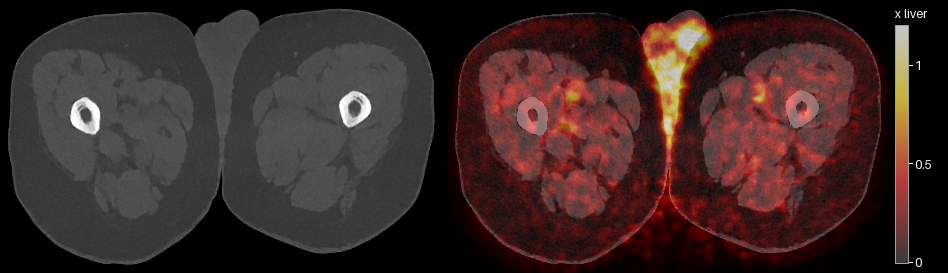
18F-FDG PET/CT, axial view (bone window); left: CT; right: fused PET/CT.
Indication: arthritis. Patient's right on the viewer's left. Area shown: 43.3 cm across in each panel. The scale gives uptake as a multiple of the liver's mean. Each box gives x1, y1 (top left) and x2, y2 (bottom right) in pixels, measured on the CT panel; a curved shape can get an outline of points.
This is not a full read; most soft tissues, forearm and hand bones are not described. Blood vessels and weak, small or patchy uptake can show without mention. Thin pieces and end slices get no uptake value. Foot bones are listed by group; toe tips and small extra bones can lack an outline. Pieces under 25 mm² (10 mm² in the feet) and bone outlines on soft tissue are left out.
The slice passes through the thighs.
| Structure | Location | Uptake |
|---|---|---|
| left femur | x1=339 y1=89 x2=371 y2=127 | mean uptake 0.2 times the liver's |
| right femur | x1=70 y1=95 x2=99 y2=133 | mean uptake 0.2 times the liver's |
There is a focus of increased uptake between the thighs (peak over 1.2 x liver, where the scale ends), at x1=224 y1=21 x2=261 y2=56.